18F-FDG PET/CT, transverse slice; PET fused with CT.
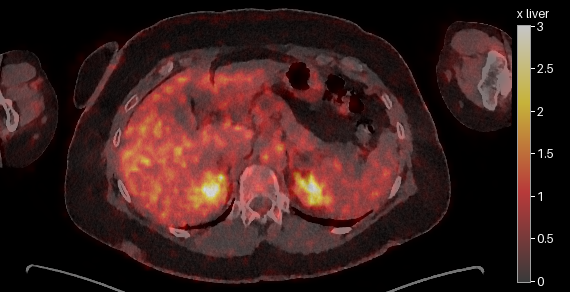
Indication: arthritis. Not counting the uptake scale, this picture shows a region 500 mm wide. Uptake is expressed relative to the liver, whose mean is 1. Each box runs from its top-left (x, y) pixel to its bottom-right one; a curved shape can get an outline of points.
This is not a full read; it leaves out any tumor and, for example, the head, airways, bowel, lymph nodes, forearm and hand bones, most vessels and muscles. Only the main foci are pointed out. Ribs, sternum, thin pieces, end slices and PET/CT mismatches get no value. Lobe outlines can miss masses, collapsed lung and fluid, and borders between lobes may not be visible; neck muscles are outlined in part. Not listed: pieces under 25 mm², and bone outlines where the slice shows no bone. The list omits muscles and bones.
The slice passes through the abdomen.
| Structure | Location | Uptake |
|---|---|---|
| left adrenal gland | (290, 150) to (301, 167) | - |
| right adrenal gland | (216, 157) to (231, 184) | - |
| gallbladder | (195, 104) to (203, 113) | - |
| left kidney | (293, 174) to (314, 206) | - |
| liver | (120, 59) to (287, 225) | here 1.0 times the whole liver's mean outside the focus |
| left lower lobe | (301, 214) to (357, 225) | - |
| right lower lobe | (216, 210) to (229, 221) | - |
| pancreas | outline (267, 91) (283, 97) (298, 123) (322, 142) (357, 147) (360, 150) (357, 158) (350, 163) (338, 163) (321, 150) (302, 150) (296, 146) (282, 126) (280, 113) (255, 115) (252, 112) (256, 99) | mean uptake 0.6 times the liver's |
| spleen | (310, 130) to (397, 218) | mean uptake 0.8 times the liver's |
| stomach | (269, 59) to (323, 101) | mean uptake 0.4 times the liver's |
| aorta | (258, 139) to (283, 166) | mean uptake 1.0 times the liver's |
| inferior vena cava | (219, 128) to (251, 158) | mean uptake 0.7 times the liver's |
| portal and splenic vein | (202, 124) to (228, 133) | - |
On PET there is increased uptake at (299, 176) to (321, 203), in or next to the left kidney (peak above 3 times the liver's mean, the top of the scale).
There is a focus of increased uptake over the liver (peak above 3 times the liver's mean, the top of the scale), at (201, 181) to (219, 199). There is a focus of increased uptake over the right adrenal gland (peak above 3 times the liver's mean, the top of the scale), at (218, 175) to (223, 181).